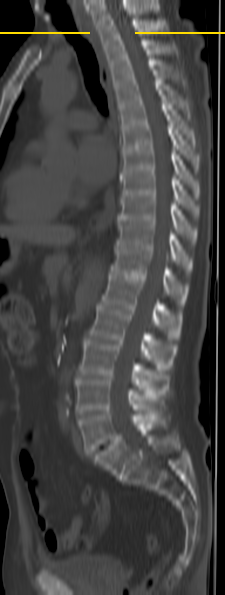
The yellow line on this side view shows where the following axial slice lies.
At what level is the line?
Level: T2.
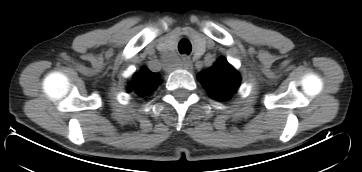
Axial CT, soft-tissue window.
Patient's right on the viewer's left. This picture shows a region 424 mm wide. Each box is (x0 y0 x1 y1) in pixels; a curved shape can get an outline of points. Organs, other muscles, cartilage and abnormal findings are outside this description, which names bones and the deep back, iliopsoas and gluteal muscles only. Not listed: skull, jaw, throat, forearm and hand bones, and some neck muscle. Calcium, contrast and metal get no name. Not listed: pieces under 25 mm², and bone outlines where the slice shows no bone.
Labeled structures:
T2 vertebra: (166 70 195 89) and outline 164,98 173,99 179,104 197,99 185,110 178,129 179,115 176,109 164,100
Part of T3: (153 104 162 112) and (188 95 197 100) and (204 105 210 111) and (164 95 172 99)
Left 1st rib: (228 57 239 68)
Left 2nd rib: (238 84 250 97)
Right 1st rib: (124 66 135 77)
Right 2nd rib: (119 93 130 103)
Right 3rd rib: (141 106 151 112)
Left clavicle: (204 23 233 46)
Right clavicle: (123 29 156 59)
Left humerus: (295 73 323 100)
Right humerus: (42 72 73 103)
Left scapula: outline 293,81 309,102 292,110 298,127 290,138 283,140 281,135 288,112 281,107 268,108 264,100 268,94 284,92
Right scapula: outline 74,87 84,97 96,93 100,98 98,107 84,109 75,116 83,139 80,143 74,142 68,136 69,123 74,115 70,111 59,109 55,104 65,98
Left deep back muscles: (186 105 209 128)
Right deep back muscles: (153 105 175 128)